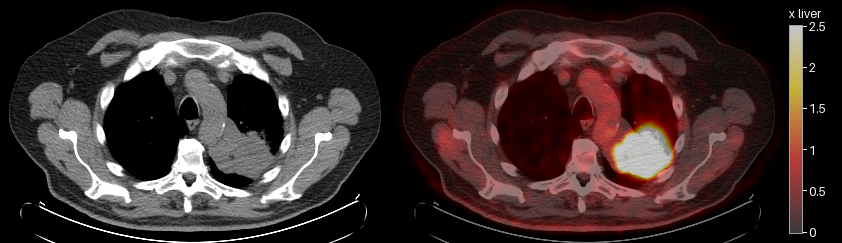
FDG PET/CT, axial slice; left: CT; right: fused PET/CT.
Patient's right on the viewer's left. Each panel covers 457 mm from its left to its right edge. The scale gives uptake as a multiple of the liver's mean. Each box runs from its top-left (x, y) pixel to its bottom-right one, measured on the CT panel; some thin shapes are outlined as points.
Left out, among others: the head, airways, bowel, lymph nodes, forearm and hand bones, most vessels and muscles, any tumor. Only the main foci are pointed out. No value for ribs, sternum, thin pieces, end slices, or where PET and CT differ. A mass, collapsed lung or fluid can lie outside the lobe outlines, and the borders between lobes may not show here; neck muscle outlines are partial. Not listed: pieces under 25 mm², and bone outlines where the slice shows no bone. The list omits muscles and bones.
Chest.
| Structure | Location | Uptake |
|---|---|---|
| left lower lobe | outline (211, 160) (221, 173) (245, 183) (231, 185) (224, 182) (213, 172) (210, 163) | - |
| left upper lobe | (228, 76) to (281, 139) | mean uptake 0.3 times the liver's |
| right upper lobe | (105, 72) to (187, 179) | mean uptake 0.2 times the liver's |
| aorta | (193, 81) to (227, 149) | mean uptake 0.8 times the liver's |
An area of increased uptake lies in the chest, left of the midline, covering (218, 123) to (278, 179); peak over 2.5 x liver, where the scale ends.